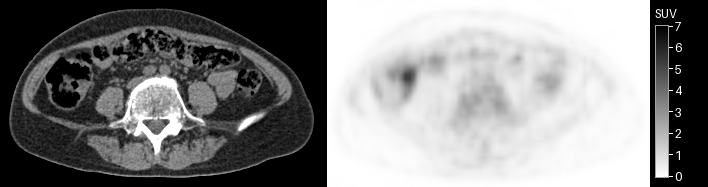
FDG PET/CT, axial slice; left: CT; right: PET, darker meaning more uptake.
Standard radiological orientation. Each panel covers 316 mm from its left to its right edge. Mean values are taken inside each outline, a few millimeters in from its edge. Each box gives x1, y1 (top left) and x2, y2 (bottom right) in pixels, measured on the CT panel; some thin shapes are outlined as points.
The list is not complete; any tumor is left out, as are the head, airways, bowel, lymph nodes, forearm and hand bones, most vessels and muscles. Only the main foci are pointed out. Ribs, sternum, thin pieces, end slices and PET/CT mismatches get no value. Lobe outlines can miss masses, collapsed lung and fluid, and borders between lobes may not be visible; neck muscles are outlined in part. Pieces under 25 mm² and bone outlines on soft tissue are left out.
Level of the iliac crests.
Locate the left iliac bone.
At x1=237 y1=111 x2=262 y2=132.
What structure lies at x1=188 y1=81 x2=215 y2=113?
Left psoas muscle, mean SUV 0.9.
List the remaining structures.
Vertebra: x1=109 y1=77 x2=204 y2=153; mean SUV 2.0
Left common iliac artery: x1=161 y1=66 x2=170 y2=74
Left paraspinal muscles: x1=164 y1=138 x2=218 y2=167; mean SUV 0.6
Right psoas muscle: x1=98 y1=86 x2=123 y2=116; mean SUV 0.7
Right common iliac artery: x1=144 y1=66 x2=155 y2=76
Right paraspinal muscles: x1=90 y1=137 x2=152 y2=168; mean SUV 0.6
There is also increased uptake at x1=75 y1=69 x2=87 y2=84 (SUV up to 5.3 here), outside the named organs.